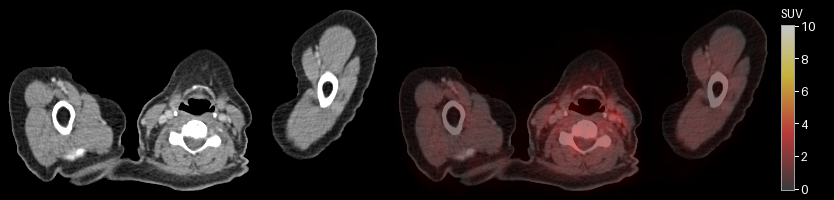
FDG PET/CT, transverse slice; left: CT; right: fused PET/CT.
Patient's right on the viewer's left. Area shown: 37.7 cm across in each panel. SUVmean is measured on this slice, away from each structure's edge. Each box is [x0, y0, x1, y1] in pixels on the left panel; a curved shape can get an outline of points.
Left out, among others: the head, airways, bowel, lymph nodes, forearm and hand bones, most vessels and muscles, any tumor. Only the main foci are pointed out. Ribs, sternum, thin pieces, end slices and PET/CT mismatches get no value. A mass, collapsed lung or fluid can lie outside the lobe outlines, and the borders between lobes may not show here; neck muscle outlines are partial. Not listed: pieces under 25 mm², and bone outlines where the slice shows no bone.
Level of the middle cervical spine.
[{"structure": "left humerus", "location": "[318, 71, 337, 108]", "uptake": "SUVmean 0.7"}, {"structure": "right humerus", "location": "[53, 100, 74, 135]", "uptake": "SUVmean 0.5"}, {"structure": "right scapula", "location": "[68, 149, 82, 158]"}, {"structure": "cervical vertebrae (parts of two levels)", "location": "[185, 120, 206, 137] and [170, 132, 193, 152] and [202, 137, 220, 148]"}]